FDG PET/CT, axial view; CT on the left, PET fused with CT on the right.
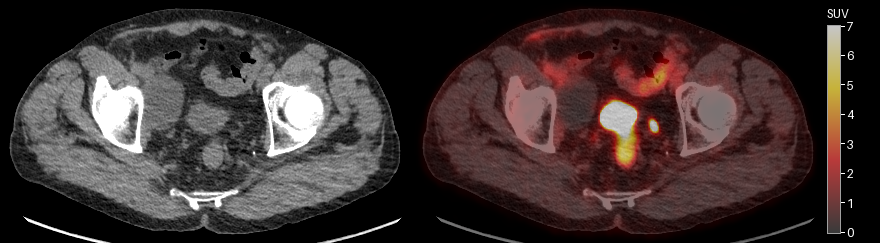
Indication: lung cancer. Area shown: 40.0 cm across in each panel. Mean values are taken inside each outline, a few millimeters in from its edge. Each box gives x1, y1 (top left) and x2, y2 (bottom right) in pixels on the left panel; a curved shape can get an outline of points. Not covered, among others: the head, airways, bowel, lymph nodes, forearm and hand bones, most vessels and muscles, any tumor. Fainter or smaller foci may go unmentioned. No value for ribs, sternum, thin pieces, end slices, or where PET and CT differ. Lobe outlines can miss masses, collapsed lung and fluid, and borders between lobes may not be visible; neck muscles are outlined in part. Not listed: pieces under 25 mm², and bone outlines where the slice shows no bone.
The slice passes through the pelvis.
[{"structure": "urinary bladder", "location": "x1=188 y1=108 x2=212 y2=124"}, {"structure": "left external iliac or femoral artery", "location": "x1=265 y1=63 x2=274 y2=74"}, {"structure": "right external iliac or femoral artery", "location": "x1=131 y1=63 x2=140 y2=74"}, {"structure": "left external iliac or femoral vein", "location": "x1=257 y1=71 x2=268 y2=86"}, {"structure": "right external iliac or femoral vein", "location": "x1=139 y1=67 x2=149 y2=79"}, {"structure": "left gluteus maximus", "location": "x1=228 y1=153 x2=375 y2=217", "uptake": "SUVmean 0.5"}, {"structure": "right gluteus maximus", "location": "x1=37 y1=144 x2=179 y2=217", "uptake": "SUVmean 0.5"}, {"structure": "left gluteus medius", "location": "x1=336 y1=88 x2=376 y2=152", "uptake": "SUVmean 0.6"}, {"structure": "right gluteus medius", "location": "x1=24 y1=79 x2=70 y2=146", "uptake": "SUVmean 0.6"}, {"structure": "left gluteus minimus", "location": "x1=322 y1=80 x2=349 y2=139", "uptake": "SUVmean 0.6"}, {"structure": "right gluteus minimus", "location": "outline 72,79 78,81 80,101 103,140 85,133 65,113 63,96", "uptake": "SUVmean 0.5"}, {"structure": "left iliopsoas", "location": "x1=276 y1=52 x2=318 y2=83", "uptake": "SUVmean 0.6"}, {"structure": "right iliopsoas", "location": "x1=86 y1=52 x2=133 y2=87", "uptake": "SUVmean 0.7"}, {"structure": "left ilium and acetabulum", "location": "x1=263 y1=82 x2=316 y2=156", "uptake": "SUVmean 0.6"}, {"structure": "right ilium and acetabulum", "location": "x1=92 y1=77 x2=142 y2=152", "uptake": "SUVmean 0.8"}, {"structure": "sacrum", "location": "outline 173,189 185,194 232,190 236,192 222,197 219,205 216,205 213,199 199,200 196,202 197,208 193,208 185,197 171,194"}, {"structure": "left femur", "location": "x1=285 y1=92 x2=323 y2=128", "uptake": "SUVmean 0.2"}]
On PET there is increased uptake at x1=187 y1=100 x2=223 y2=161, in or next to the urinary bladder (peak above SUV 7, the top of the scale).
There is increased uptake at x1=236 y1=119 x2=245 y2=132 (peak above SUV 7, the top of the scale).